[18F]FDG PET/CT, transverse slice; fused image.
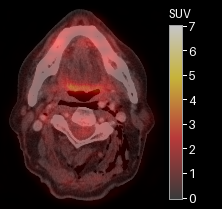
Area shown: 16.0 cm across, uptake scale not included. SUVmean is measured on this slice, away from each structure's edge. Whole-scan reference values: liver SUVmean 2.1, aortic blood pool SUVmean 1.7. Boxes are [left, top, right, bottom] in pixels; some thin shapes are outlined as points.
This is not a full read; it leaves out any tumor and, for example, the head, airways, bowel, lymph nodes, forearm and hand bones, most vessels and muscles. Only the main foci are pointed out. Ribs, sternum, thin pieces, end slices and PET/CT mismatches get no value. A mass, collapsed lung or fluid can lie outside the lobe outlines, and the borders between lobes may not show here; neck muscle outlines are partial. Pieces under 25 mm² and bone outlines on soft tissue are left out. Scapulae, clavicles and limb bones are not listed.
Level of the middle cervical spine.
Cervical vertebrae (parts of two levels), outline 77,107 93,110 94,123 108,123 113,129 111,133 105,139 75,146 65,133 55,128 52,120 65,121 77,140 91,137 97,126 74,122 72,117 and [52, 115, 62, 119], mean SUV 1.5.
A focus of increased uptake lies at the level of the middle of the neck, near the midline, in front of the spine, at [67, 84, 100, 91]; SUV up to 3.6 here.